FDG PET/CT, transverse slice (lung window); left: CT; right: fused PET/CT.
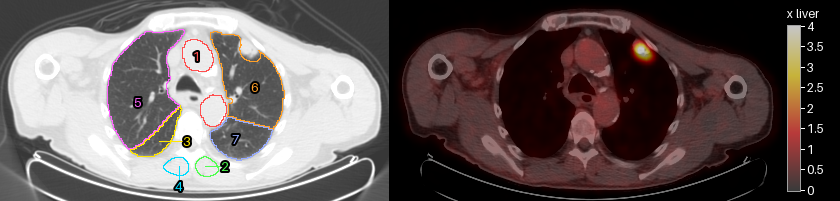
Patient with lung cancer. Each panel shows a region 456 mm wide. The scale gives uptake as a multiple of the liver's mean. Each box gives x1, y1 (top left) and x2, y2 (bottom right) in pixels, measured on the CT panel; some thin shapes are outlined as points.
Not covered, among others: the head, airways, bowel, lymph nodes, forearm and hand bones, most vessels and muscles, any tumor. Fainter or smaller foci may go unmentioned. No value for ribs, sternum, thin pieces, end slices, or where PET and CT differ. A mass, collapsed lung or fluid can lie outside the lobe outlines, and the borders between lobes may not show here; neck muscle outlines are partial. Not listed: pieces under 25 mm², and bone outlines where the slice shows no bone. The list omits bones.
Chest.
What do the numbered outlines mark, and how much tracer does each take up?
1: aorta, mean uptake 0.7 times the liver's
2: left deep back muscles, mean uptake 0.5 times the liver's
3: right lower lobe, mean uptake 0.3 times the liver's
4: right deep back muscles, mean uptake 0.4 times the liver's
5: right upper lobe, mean uptake 0.2 times the liver's
6: left upper lobe, mean uptake 0.2 times the liver's
7: left lower lobe, mean uptake 0.2 times the liver's
Focal uptake in the left lung field, in or next to the left upper lobe, at x1=240 y1=41 x2=260 y2=61: peak above 4 times the liver's mean, the top of the scale.